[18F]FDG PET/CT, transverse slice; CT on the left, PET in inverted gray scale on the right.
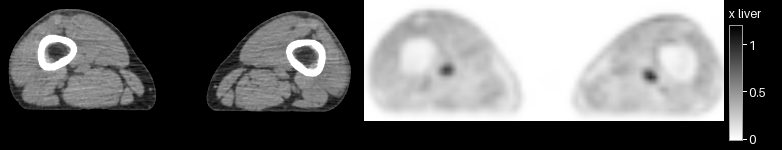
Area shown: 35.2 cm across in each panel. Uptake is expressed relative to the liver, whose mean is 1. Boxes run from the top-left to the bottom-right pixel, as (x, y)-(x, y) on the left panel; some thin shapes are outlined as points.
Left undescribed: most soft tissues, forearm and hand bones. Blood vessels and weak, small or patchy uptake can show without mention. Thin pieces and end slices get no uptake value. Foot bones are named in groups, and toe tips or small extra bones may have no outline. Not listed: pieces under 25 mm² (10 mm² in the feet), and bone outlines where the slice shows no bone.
The slice passes through the thighs.
The left femur is at (286, 39)-(325, 76), mean uptake 0.1 times the liver's. Right femur, (38, 35)-(76, 70), mean uptake 0.1 times the liver's.